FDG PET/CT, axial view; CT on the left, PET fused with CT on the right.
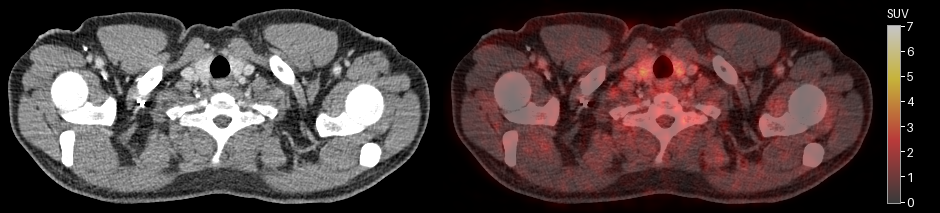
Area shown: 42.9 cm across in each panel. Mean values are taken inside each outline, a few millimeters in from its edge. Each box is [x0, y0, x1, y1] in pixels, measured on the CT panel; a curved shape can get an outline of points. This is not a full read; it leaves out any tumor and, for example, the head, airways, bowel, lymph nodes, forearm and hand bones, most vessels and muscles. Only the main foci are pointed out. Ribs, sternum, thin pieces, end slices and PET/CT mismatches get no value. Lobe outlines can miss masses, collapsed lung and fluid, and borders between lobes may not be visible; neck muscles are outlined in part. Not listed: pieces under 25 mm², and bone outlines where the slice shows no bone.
The slice passes through the thoracic inlet.
| Structure | Location | Uptake |
|---|---|---|
| left thyroid lobe | [228, 56, 243, 77] | - |
| right thyroid lobe | [195, 58, 211, 84] | SUVmean 2.8 |
| left deep back muscles | [228, 132, 257, 165] | SUVmean 1.0 |
| right deep back muscles | [181, 132, 213, 163] | SUVmean 1.1 |
| left clavicle | [270, 56, 294, 85] | SUVmean 0.8 |
| right clavicle | [137, 66, 162, 101] | SUVmean 0.8 |
| left humerus | [343, 84, 383, 128] | SUVmean 0.5 |
| right humerus | [51, 71, 88, 112] | SUVmean 0.5 |
| left scapula | [316, 111, 363, 136] and [360, 143, 381, 166] | SUVmean 1.0 |
| right scapula | [60, 97, 115, 125] and [59, 130, 74, 165] | SUVmean 1.0 |
| vertebrae (parts of two levels) | [211, 93, 234, 103] and outline 208,105 220,112 228,112 236,105 241,113 256,113 263,121 246,124 232,132 218,152 218,141 213,134 196,124 180,123 181,116 203,113 | SUVmean 1.9 |
| right rib | [168, 105, 194, 118] | - |
| left rib | [252, 104, 276, 117] | - |